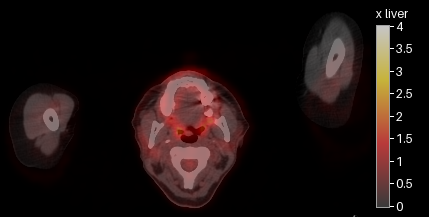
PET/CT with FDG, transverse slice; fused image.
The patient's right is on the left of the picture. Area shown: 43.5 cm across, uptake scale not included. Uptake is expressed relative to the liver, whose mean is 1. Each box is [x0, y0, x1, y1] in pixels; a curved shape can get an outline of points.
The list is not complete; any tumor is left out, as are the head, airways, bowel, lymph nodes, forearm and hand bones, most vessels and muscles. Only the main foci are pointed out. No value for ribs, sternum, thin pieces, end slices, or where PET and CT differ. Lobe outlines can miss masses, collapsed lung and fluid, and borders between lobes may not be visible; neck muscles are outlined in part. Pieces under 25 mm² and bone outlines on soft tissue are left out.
Level of the upper cervical spine.
On this slice:
Left humerus: [327, 39, 344, 76]; mean uptake 0.2 times the liver's
Right humerus: [44, 108, 58, 129]; mean uptake 0.2 times the liver's
Cervical vertebra: [170, 147, 209, 188]
There is a focus of increased uptake at the level of the upper neck, right of the midline, in front of the spine (peak uptake 1.9 times the liver's mean), at [168, 118, 185, 136]. Focal uptake at the level of the upper neck, left of the midline, in front of the spine, at [199, 117, 213, 133]: peak uptake 1.8 times the liver's mean.